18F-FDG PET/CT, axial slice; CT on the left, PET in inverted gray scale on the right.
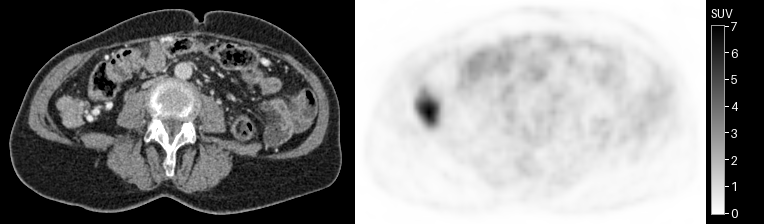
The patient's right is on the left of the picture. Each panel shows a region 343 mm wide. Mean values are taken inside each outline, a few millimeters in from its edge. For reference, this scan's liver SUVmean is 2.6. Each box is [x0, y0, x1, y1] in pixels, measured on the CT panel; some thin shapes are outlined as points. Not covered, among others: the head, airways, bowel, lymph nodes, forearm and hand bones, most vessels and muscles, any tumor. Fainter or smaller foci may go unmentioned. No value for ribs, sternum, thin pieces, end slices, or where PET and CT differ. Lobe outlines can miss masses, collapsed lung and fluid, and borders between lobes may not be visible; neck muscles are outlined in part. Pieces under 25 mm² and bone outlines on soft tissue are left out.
The slice passes through the abdomen.
On this slice:
Aorta: [174, 61, 192, 79]; SUVmean 2.1, below the liver
Left deep back muscles: [179, 146, 229, 190]; SUVmean 0.7
Right deep back muscles: [110, 143, 161, 187]; SUVmean 0.7
Left psoas: [202, 97, 222, 131]; SUVmean 0.9
Right psoas: [117, 91, 144, 127]; SUVmean 1.0
Vertebrae (parts of two levels): outline 170,81 176,84 175,87 166,88 160,93 159,102 168,111 179,112 186,106 190,106 190,111 187,116 157,114 156,119 162,127 157,127 153,137 145,140 148,124 157,113 151,108 151,95 159,86 and [182, 121, 195, 142] and outline 160,128 167,134 170,146 180,131 187,132 190,138 176,149 175,167 170,176 163,167 168,152 154,137; SUVmean 1.2
Further areas of uptake in the abdomen or pelvis: [63, 98, 82, 123]; peak above SUV 7, the top of the scale.